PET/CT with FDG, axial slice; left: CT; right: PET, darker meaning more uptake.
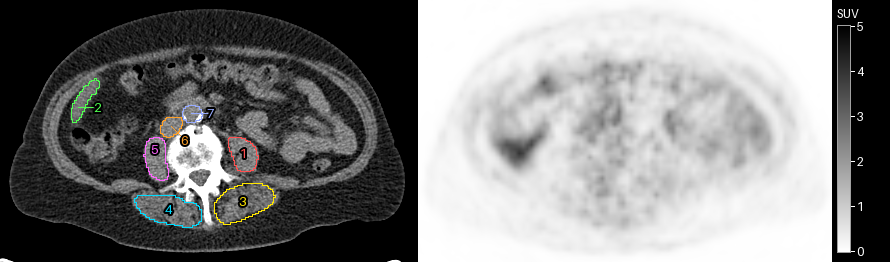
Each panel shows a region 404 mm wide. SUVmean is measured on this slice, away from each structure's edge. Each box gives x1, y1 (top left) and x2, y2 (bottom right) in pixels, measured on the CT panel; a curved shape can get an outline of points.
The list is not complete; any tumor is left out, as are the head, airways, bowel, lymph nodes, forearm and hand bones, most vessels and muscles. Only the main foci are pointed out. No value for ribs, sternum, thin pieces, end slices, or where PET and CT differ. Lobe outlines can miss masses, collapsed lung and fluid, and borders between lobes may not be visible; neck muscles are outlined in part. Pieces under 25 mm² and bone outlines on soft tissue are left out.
Abdomen.
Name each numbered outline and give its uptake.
1: left psoas, SUVmean 0.9
2: liver
3: left deep back muscles, SUVmean 0.8
4: right deep back muscles, SUVmean 0.9
5: right psoas, SUVmean 1.0
6: inferior vena cava, SUVmean 1.9
7: aorta, SUVmean 1.8
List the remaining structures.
Vertebrae (parts of two levels): outline 188,126 195,126 194,134 202,134 202,126 210,129 221,148 219,167 236,177 228,180 222,177 219,184 208,191 210,224 205,221 202,197 192,187 184,191 173,188 160,191 179,179 176,168 168,160 169,145 and x1=211 y1=186 x2=218 y2=194 and x1=186 y1=191 x2=192 y2=201; SUVmean 1.3